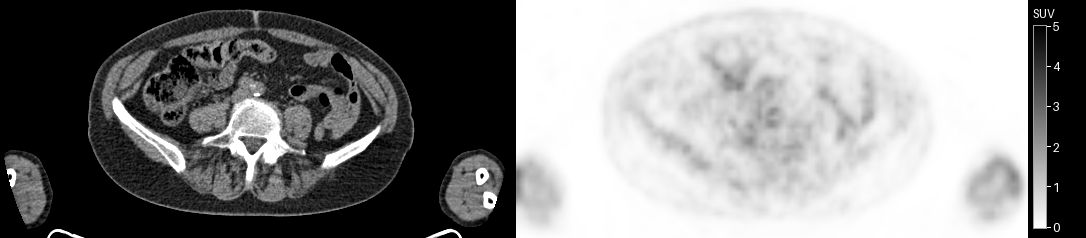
FDG PET/CT, transverse slice; left: CT; right: PET, darker meaning more uptake.
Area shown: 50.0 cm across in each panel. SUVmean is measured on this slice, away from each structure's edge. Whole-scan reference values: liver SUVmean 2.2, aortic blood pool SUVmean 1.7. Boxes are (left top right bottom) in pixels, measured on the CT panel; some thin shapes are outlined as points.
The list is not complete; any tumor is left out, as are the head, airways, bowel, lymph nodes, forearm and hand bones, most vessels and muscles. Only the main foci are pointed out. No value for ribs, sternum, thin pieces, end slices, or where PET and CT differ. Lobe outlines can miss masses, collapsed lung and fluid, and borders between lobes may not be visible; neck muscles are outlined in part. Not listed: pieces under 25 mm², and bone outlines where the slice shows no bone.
Level of the iliac crests.
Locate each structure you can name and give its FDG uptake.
On this slice:
- Left iliac artery: (252 82 263 95)
- Right iliac artery: (238 77 254 90)
- Right iliac vein: (234 91 242 101)
- Left paraspinal muscles: (257 163 317 199); mean SUV 0.8
- Right paraspinal muscles: (189 153 243 196); mean SUV 0.8
- Right gluteus medius: outline 121,125 151,143 162,154 165,164 147,158 121,133; mean SUV 0.6
- Left psoas muscle: (284 105 310 139); mean SUV 0.9
- Right psoas muscle: (189 102 228 130); mean SUV 1.0
- Left iliac bone: outline 378,125 379,132 364,149 328,169 321,167 328,154 336,153 362,139; mean SUV 0.8
- Right iliac bone: outline 114,97 146,130 180,151 185,160 182,172 177,172 151,142 118,118 112,109; mean SUV 1.2
- Vertebrae (parts of two levels): outline 244,100 268,105 279,120 277,133 280,138 289,147 303,150 303,153 284,152 274,158 270,149 263,150 254,160 251,178 246,179 248,162 240,146 232,152 227,146 203,144 206,137 216,136 229,126 235,108 237,105 239,108 and (264 151 273 162); mean SUV 1.5